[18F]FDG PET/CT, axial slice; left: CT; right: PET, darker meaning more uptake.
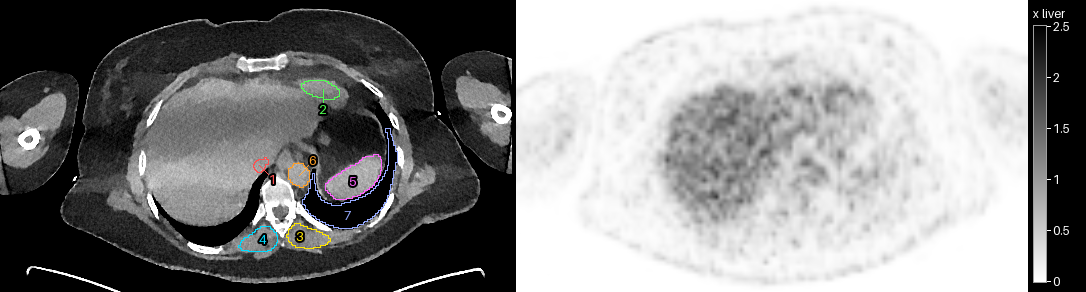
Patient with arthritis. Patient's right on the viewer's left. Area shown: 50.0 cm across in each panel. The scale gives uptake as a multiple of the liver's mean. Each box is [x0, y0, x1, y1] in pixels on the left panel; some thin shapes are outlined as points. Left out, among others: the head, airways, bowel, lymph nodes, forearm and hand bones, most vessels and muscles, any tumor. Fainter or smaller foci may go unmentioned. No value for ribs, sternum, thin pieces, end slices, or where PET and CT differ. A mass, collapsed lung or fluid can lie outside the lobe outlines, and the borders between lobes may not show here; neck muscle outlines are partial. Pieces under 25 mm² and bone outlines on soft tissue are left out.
Lower chest and upper abdomen.
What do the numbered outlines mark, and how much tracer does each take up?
1: inferior vena cava
2: right ventricle, mean uptake 1.1 times the liver's
3: left deep back muscles, mean uptake 0.2 times the liver's
4: right deep back muscles, mean uptake 0.2 times the liver's
5: spleen, mean uptake 0.6 times the liver's
6: aorta, mean uptake 0.9 times the liver's
7: left lower lobe, mean uptake 0.2 times the liver's
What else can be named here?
Liver: [147, 77, 306, 225]; mean uptake on this slice 1.0 times the whole liver's mean
Right lower lobe: outline 265,171 254,216 237,235 223,244 204,245 189,241 156,207 160,206 170,219 189,228 223,225 245,209 253,185; mean uptake 0.3 times the liver's
Left upper lobe: [376, 105, 392, 127]
Stomach: [318, 133, 331, 147]
Left humerus: [491, 104, 511, 123]; mean uptake 0.3 times the liver's
Right humerus: [17, 128, 39, 149]; mean uptake 0.3 times the liver's
Sternum: [247, 58, 280, 70]
Vertebrae (parts of two levels): [262, 179, 295, 219] and [275, 223, 289, 236]; mean uptake 0.6 times the liver's
Right ribs: [147, 100, 162, 125] and [140, 151, 145, 174] and [147, 194, 157, 217] and [253, 204, 265, 224] and [188, 242, 220, 253]
Left ribs: [361, 80, 382, 96] and [389, 112, 397, 128] and [397, 146, 402, 167] and [371, 194, 393, 225] and [295, 203, 332, 231]